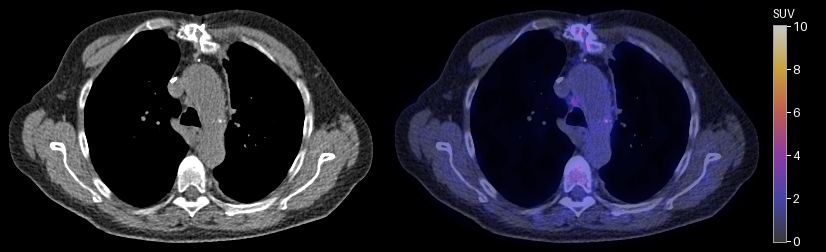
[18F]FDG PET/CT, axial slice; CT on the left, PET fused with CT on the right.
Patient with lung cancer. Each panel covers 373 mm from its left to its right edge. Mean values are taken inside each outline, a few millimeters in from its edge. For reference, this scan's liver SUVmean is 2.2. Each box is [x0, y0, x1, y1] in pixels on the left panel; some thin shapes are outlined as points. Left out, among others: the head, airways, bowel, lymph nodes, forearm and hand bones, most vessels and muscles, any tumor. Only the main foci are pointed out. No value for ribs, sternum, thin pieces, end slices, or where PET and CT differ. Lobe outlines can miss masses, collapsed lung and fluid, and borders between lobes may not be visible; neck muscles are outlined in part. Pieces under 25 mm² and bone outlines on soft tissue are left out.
Chest.
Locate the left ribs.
At [297, 83, 308, 103] and [303, 115, 311, 137] and [289, 152, 303, 179] and outline 209,194 218,201 231,205 263,203 270,200 272,202 265,208 255,211 228,214 225,207 213,200.
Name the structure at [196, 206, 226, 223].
Left deep back muscles, SUVmean 1.1.
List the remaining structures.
Right upper lobe: [86, 30, 185, 176]; SUVmean 0.3, well below the liver
Right ribs: [126, 27, 143, 42] and [79, 80, 91, 108] and [79, 132, 88, 157] and [95, 180, 109, 197]
Right scapula: outline 53,142 63,144 67,166 82,184 99,196 97,201 93,199 91,192 82,186 68,171 64,164 62,153 50,147
Left upper lobe: [213, 44, 303, 180]; SUVmean 0.3, well below the liver
Left scapula: outline 324,153 331,153 334,157 324,161 313,181 301,191 292,195 287,200 286,206 282,208 281,201 305,185 316,174 319,158
Left lower lobe: [220, 170, 286, 202]; SUVmean 0.3, well below the liver
Aorta: [186, 66, 225, 168]; SUVmean 1.6, below the liver
Right lower lobe: [103, 144, 186, 205]; SUVmean 0.3, well below the liver
Vertebrae (parts of two levels): [181, 157, 199, 167] and [178, 164, 205, 192] and [173, 197, 208, 216]; SUVmean 2.4
Right deep back muscles: [158, 207, 188, 226]; SUVmean 1.4